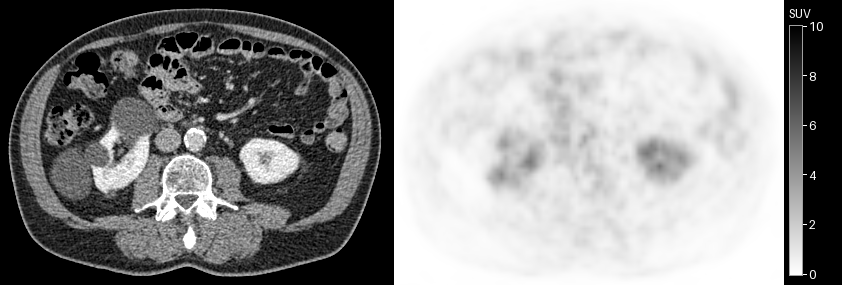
[18F]FDG PET/CT, axial view; CT on the left, PET in inverted gray scale on the right.
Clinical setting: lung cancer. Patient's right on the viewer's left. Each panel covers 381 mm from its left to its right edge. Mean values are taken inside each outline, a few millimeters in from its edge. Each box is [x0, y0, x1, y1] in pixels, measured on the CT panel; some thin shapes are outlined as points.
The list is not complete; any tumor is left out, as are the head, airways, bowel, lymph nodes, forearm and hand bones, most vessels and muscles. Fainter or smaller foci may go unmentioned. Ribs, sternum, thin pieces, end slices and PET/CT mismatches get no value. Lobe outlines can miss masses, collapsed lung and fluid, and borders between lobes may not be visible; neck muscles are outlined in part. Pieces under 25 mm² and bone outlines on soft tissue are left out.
The slice passes through the abdomen.
Left kidney [239, 138, 298, 183]: SUVmean about 3.7. Right kidney, [85, 124, 149, 191], SUVmean about 2.6. The aorta is at [183, 129, 206, 151], SUVmean about 2.4. Inferior vena cava [156, 127, 179, 151]: SUVmean about 2.6. Left deep back muscles, [197, 212, 258, 260], SUVmean about 0.8. Right deep back muscles [119, 217, 181, 259]: SUVmean about 0.7. Left psoas, [213, 158, 241, 199], SUVmean about 0.8. Right psoas, [134, 157, 159, 203], SUVmean about 1.0. The vertebrae (parts of two levels) are at outline 182,155 206,164 213,196 236,208 217,203 215,219 198,203 189,211 171,206 159,219 156,219 155,205 136,211 137,207 162,196 163,170 174,158 and [183, 227, 195, 248], SUVmean about 1.4.
On PET there is increased uptake at [246, 143, 263, 158] and [260, 163, 270, 171], in or next to the left kidney (highest among them: peak SUV 5.4 in this picture). Increased uptake in or close to the right kidney lies at [105, 172, 108, 178] and [130, 153, 140, 167]; brightest of these: peak SUV 5.1 in this picture.